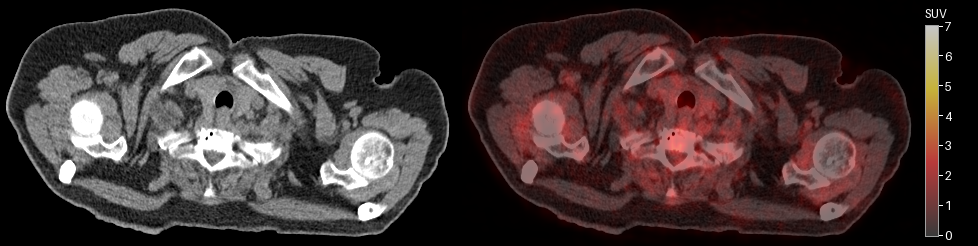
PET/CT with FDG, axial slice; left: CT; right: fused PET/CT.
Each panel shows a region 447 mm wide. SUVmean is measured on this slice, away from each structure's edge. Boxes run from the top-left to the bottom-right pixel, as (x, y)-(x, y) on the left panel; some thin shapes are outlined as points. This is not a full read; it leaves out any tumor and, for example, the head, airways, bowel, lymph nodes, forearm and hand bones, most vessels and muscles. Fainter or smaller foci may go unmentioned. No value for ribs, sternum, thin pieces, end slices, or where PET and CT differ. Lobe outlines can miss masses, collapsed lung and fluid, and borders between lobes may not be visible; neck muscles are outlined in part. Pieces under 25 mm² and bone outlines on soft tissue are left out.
Lower neck and top of the chest.
| Structure | Location | Uptake |
|---|---|---|
| left thyroid lobe | (234, 87)-(249, 115) | - |
| right thyroid lobe | (200, 77)-(225, 111) | SUVmean 1.6 |
| left deep back muscles | (217, 169)-(250, 198) | SUVmean 1.0 |
| right deep back muscles | (172, 162)-(202, 192) | SUVmean 1.4 |
| left clavicle | outline (246, 62) (273, 81) (290, 103) (291, 114) (236, 73) (235, 69) | SUVmean 0.5 |
| right clavicle | (161, 49)-(210, 91) | SUVmean 0.7 |
| left humerus | (350, 131)-(394, 181) | SUVmean 0.6 |
| right humerus | (68, 98)-(104, 137) | SUVmean 1.0 |
| left scapula | (321, 161)-(368, 189) and (358, 202)-(385, 219) | SUVmean 0.7 |
| right scapula | (68, 130)-(126, 159) and (59, 160)-(75, 182) | SUVmean 0.8 |
| vertebrae (parts of two levels) | (200, 129)-(233, 148) and outline (198, 140) (205, 145) (200, 150) (203, 159) (211, 168) (226, 156) (226, 152) (220, 150) (226, 146) (230, 146) (232, 151) (242, 154) (246, 159) (254, 160) (256, 164) (250, 167) (226, 165) (222, 168) (208, 168) (196, 158) (190, 156) (175, 158) (169, 153) (175, 146) (196, 146) and (204, 183)-(213, 195) | SUVmean 1.5 |
| right rib | (158, 134)-(186, 150) | - |
| left rib | (243, 143)-(279, 162) | - |